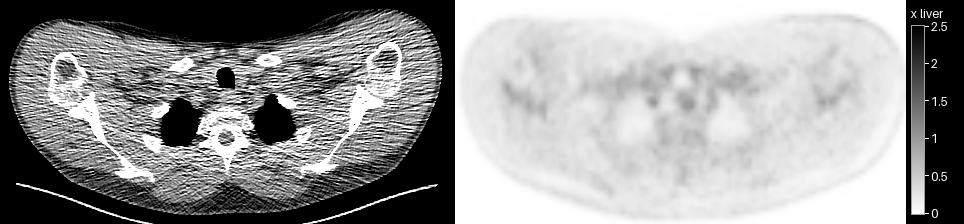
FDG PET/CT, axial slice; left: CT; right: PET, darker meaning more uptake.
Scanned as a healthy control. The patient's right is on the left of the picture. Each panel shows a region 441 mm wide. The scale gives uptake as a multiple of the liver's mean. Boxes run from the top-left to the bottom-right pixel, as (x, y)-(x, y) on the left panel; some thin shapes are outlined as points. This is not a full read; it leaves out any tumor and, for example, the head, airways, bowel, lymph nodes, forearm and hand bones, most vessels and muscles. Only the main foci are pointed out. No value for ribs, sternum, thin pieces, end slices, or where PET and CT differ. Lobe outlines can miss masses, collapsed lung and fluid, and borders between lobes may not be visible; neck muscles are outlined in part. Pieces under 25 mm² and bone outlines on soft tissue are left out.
Lower neck and top of the chest.
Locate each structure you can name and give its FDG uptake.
Left upper lobe: (259, 102)-(288, 138). Right upper lobe at (166, 103)-(196, 141). Left thyroid lobe: (225, 60)-(246, 85). Right thyroid lobe at (204, 60)-(224, 87). Left deep back muscles (232, 151)-(261, 180): mean uptake 0.4 times the liver's. Right deep back muscles (192, 149)-(222, 180): mean uptake 0.4 times the liver's. Left clavicle at (256, 54)-(281, 65). Right clavicle: (170, 58)-(193, 71). Left humerus (363, 42)-(401, 98): mean uptake 0.4 times the liver's. Right humerus (47, 52)-(87, 108): mean uptake 0.5 times the liver's. Left scapula, outline (358, 84) (382, 98) (382, 104) (365, 112) (356, 130) (338, 148) (332, 167) (318, 172) (302, 171) (303, 165) (317, 163) (326, 156) (346, 133) (346, 110), mean uptake 0.6 times the liver's. The right scapula is at outline (86, 92) (94, 94) (108, 143) (135, 167) (150, 172) (152, 180) (147, 176) (124, 177) (118, 174) (116, 171) (120, 165) (114, 153) (95, 137) (85, 119) (69, 113) (69, 108), mean uptake 0.5 times the liver's. Vertebrae (parts of two levels) (209, 107)-(241, 122) and (200, 124)-(248, 168): mean uptake 0.6 times the liver's. The right ribs are at (151, 103)-(168, 117) and (198, 118)-(208, 133) and (143, 135)-(159, 151). The left ribs are at (279, 94)-(294, 106) and (243, 118)-(252, 128) and (292, 126)-(310, 143).